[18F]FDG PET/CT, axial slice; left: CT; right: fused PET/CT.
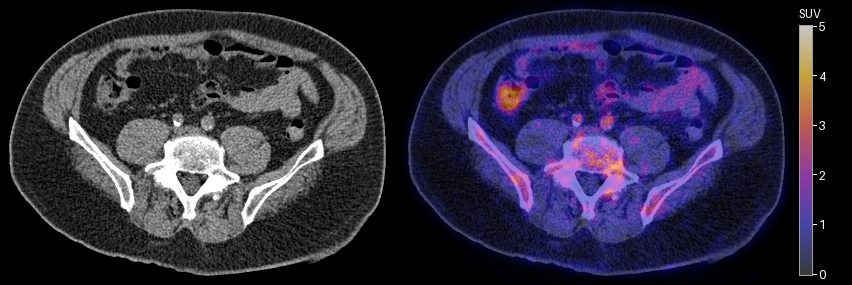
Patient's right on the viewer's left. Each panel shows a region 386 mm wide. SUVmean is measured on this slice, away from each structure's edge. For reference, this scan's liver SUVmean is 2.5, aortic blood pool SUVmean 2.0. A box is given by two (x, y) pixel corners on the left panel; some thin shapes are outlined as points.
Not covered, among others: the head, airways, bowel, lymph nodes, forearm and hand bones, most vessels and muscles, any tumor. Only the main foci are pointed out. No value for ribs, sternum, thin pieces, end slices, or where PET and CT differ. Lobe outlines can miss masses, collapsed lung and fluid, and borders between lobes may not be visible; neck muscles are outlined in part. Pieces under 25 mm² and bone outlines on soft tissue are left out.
Pelvic level.
On this slice:
- Left iliac artery: (201, 116)-(214, 130)
- Right iliac artery: (173, 113)-(183, 126)
- Left common iliac vein: (186, 125)-(200, 133)
- Right common iliac vein: (173, 127)-(183, 135)
- Left deep back muscles: (195, 202)-(238, 241); SUVmean about 0.9
- Right deep back muscles: (136, 188)-(181, 235); SUVmean about 0.9
- Left gluteus medius: (259, 163)-(318, 215); SUVmean about 1.0
- Right gluteus medius: outline (72, 145) (78, 145) (100, 165) (114, 183) (115, 198) (105, 195) (100, 187) (82, 175) (70, 155); SUVmean about 0.8
- Left psoas: (222, 127)-(266, 172); SUVmean about 0.9
- Left iliacus: (255, 154)-(295, 182)
- Right iliopsoas: (93, 120)-(166, 166); SUVmean about 0.9
- Left ilium: outline (316, 139) (322, 140) (323, 155) (301, 167) (288, 181) (273, 190) (261, 202) (251, 223) (244, 227) (241, 213) (250, 191) (288, 173); SUVmean about 1.7
- Right ilium: outline (70, 117) (115, 167) (128, 174) (134, 197) (129, 212) (121, 206) (118, 188) (101, 163) (70, 138); SUVmean about 1.9
- Vertebra: (146, 137)-(238, 218); SUVmean about 2.1